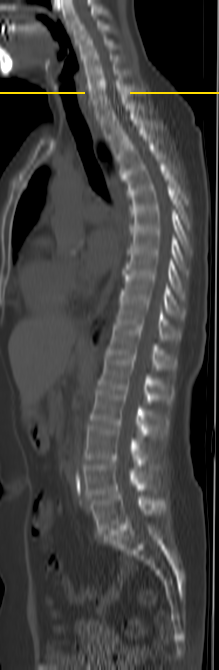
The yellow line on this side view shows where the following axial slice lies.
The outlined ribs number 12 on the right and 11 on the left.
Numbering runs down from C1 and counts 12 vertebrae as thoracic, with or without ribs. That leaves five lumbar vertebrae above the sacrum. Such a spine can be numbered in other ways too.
The slice is at C7.
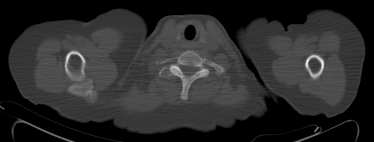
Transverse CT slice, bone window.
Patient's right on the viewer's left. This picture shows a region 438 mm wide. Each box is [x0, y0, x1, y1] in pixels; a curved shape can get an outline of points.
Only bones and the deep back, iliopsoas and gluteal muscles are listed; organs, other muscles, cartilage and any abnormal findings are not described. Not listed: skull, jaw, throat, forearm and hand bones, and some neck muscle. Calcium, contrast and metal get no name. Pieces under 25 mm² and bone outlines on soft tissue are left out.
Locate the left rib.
At [204, 58, 224, 74].
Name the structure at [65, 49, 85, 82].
Right humerus.
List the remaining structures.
Left deep back muscles (part): [191, 81, 212, 99]
Right scapula: [70, 80, 91, 94]
Part of T1: [159, 67, 171, 77]
Left humerus: [305, 53, 323, 78]
C7 vertebra: outline 172,65 187,77 202,69 206,69 208,72 204,76 197,77 189,85 187,97 183,99 180,96 183,82 179,76 172,74 170,69 and [156, 51, 203, 67]
Right deep back muscles (part): [160, 79, 179, 97]